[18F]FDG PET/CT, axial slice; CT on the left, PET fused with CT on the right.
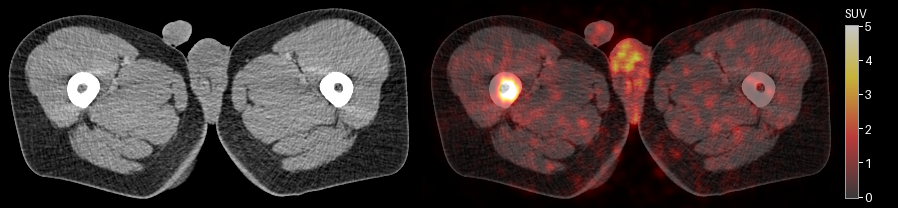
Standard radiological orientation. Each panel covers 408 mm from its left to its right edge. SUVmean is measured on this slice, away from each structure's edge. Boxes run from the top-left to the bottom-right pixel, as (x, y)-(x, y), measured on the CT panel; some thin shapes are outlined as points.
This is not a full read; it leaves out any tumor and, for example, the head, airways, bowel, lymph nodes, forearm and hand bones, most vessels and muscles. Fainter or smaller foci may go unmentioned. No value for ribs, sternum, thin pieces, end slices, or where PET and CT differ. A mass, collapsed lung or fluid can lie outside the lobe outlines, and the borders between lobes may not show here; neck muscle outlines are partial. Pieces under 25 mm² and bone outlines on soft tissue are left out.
Level of the upper thighs, below the pelvic bones.
[{"structure": "left gluteus maximus", "location": "(291, 127)-(348, 168)", "uptake": "SUVmean 0.5"}, {"structure": "right gluteus maximus", "location": "(75, 130)-(133, 169)", "uptake": "SUVmean 0.4"}, {"structure": "left femur", "location": "(320, 72)-(352, 106)", "uptake": "SUVmean 0.7"}, {"structure": "right femur", "location": "(67, 72)-(99, 107)"}]
A focus of increased uptake lies in the right femur, at (79, 80)-(94, 99); peak above SUV 5, the top of the scale.